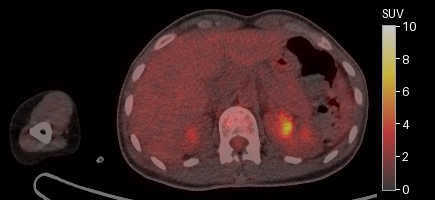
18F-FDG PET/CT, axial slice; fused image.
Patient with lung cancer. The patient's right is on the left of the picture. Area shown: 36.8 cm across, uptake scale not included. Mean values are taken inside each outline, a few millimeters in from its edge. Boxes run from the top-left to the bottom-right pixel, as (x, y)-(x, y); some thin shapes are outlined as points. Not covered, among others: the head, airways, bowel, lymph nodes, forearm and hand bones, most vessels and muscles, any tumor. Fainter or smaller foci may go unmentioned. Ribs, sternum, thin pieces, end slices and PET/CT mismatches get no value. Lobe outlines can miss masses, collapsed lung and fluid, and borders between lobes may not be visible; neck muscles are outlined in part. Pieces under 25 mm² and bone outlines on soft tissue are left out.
Abdomen.
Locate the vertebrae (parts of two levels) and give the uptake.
At (218, 108)-(260, 163) and (244, 154)-(251, 159); SUVmean 2.0.
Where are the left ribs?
At (319, 39)-(328, 46) and (343, 63)-(353, 74) and (356, 89)-(361, 103) and (349, 126)-(356, 142) and (325, 150)-(336, 162) and (284, 156)-(301, 163).
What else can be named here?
Right kidney: (185, 116)-(208, 140); SUVmean 2.1
Inferior vena cava: (209, 83)-(233, 100); SUVmean 1.1
Pancreas: outline (239, 66) (261, 66) (267, 69) (276, 79) (287, 102) (282, 103) (272, 97) (256, 72) (249, 71) (241, 77) (232, 78) (232, 70); SUVmean 1.3
Left deep back muscles: (248, 156)-(291, 180); SUVmean 0.5
Right deep back muscles: (185, 160)-(236, 180); SUVmean 0.6
Left kidney: (289, 127)-(315, 151) and (274, 129)-(285, 140); SUVmean 2.2
Liver: (132, 27)-(290, 160); SUVmean 1.7
Right ribs: (155, 33)-(175, 48) and (132, 64)-(144, 78) and (126, 95)-(131, 112) and (131, 135)-(139, 149) and (151, 156)-(164, 168) and (183, 159)-(198, 165)
Stomach: (266, 49)-(299, 94); SUVmean 1.6
Aorta: (237, 87)-(256, 105); SUVmean 1.5
Right humerus: (30, 122)-(51, 142); SUVmean 0.3
On PET there is increased uptake at (281, 115)-(292, 136), in or next to the left kidney (peak SUV 7.2 in this picture).